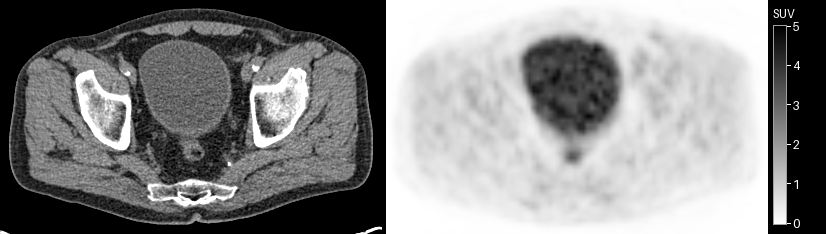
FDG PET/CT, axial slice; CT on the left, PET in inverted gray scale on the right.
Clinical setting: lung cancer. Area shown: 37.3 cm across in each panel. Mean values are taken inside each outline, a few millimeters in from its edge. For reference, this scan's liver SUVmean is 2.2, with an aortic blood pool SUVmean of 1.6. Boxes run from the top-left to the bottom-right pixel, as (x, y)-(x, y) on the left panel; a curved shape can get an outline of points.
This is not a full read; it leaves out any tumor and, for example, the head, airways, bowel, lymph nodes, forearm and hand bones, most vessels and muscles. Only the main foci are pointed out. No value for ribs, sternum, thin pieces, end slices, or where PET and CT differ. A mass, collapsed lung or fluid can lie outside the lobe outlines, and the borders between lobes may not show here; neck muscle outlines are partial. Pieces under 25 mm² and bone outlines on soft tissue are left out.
Pelvis.
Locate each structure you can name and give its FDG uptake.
Structures:
Urinary bladder: (140, 41)-(230, 133); peak SUV 4.9 in this picture
Left external iliac or femoral artery: (252, 57)-(263, 70)
Right external iliac artery: (120, 61)-(131, 74)
Left external iliac vein: (241, 64)-(252, 80)
Right external iliac vein: (129, 68)-(136, 83)
Left gluteus maximus: (235, 148)-(351, 204); SUVmean 0.6
Right gluteus maximus: outline (29, 140) (34, 140) (58, 160) (116, 172) (136, 181) (145, 189) (149, 204) (132, 204) (108, 194) (40, 179) (30, 168); SUVmean 0.6
Left gluteus medius: (281, 71)-(351, 157); SUVmean 0.9
Right gluteus medius: (27, 77)-(80, 156) and (92, 155)-(106, 162); SUVmean 0.9
Left gluteus minimus: outline (317, 68) (325, 71) (322, 108) (299, 136) (289, 139) (287, 137) (309, 105); SUVmean 0.9
Right gluteus minimus: outline (56, 72) (65, 75) (72, 107) (95, 140) (81, 136) (53, 103) (52, 78); SUVmean 0.9
Left iliopsoas: (257, 46)-(316, 82); SUVmean 0.9
Right iliopsoas: (70, 54)-(125, 93); SUVmean 0.8
Left ilium and acetabulum: (250, 68)-(308, 147); SUVmean 0.9
Right ilium: (76, 71)-(131, 148); SUVmean 1.0
Sacrum: (147, 180)-(236, 205); SUVmean 0.9
On PET there is increased uptake at (161, 68)-(178, 89), (161, 97)-(188, 117) and (195, 47)-(225, 80), in or next to the urinary bladder (brightest of these: peak SUV 4.8 in this picture).